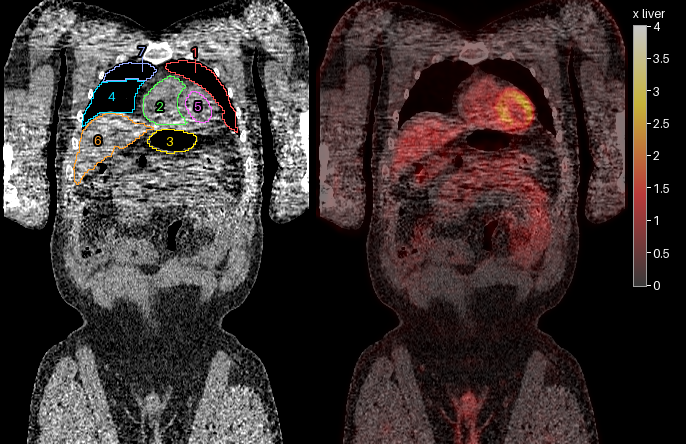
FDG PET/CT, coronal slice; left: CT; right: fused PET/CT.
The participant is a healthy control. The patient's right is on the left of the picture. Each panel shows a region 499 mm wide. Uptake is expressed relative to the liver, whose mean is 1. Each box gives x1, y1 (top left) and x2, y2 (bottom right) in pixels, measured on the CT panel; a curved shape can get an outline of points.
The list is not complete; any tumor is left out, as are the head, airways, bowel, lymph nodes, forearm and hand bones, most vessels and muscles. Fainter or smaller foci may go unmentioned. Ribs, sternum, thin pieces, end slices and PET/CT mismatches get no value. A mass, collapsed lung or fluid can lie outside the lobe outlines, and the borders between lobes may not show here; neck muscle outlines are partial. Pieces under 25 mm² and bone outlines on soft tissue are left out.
The plane lies in the front part of the trunk.
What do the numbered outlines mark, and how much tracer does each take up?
1: left upper lobe, mean uptake 0.1 times the liver's
2: right ventricle, mean uptake 0.9 times the liver's
3: stomach, mean uptake 0.2 times the liver's
4: right middle lobe, mean uptake 0.1 times the liver's
5: left ventricle, mean uptake 1.6 times the liver's
6: liver, mean uptake on this slice 0.9 times the whole liver's mean
7: right upper lobe, mean uptake 0.2 times the liver's
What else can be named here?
Myocardium: outline 190,85 198,85 203,88 215,101 217,116 213,124 197,126 185,119 180,112 178,107 179,95 186,86; mean uptake 1.7 times the liver's
Left humerus: x1=299 y1=111 x2=309 y2=150; mean uptake 0.2 times the liver's
Right humerus: x1=2 y1=142 x2=16 y2=200; mean uptake 0.2 times the liver's
Sternum: x1=143 y1=41 x2=171 y2=63
Right ribs: x1=117 y1=56 x2=121 y2=61 and x1=99 y1=72 x2=103 y2=80 and x1=89 y1=89 x2=92 y2=97 and x1=77 y1=111 x2=82 y2=121 and x1=72 y1=138 x2=76 y2=147 and x1=66 y1=166 x2=70 y2=175
Left ribs: x1=214 y1=67 x2=217 y2=75 and x1=227 y1=88 x2=231 y2=96 and x1=235 y1=108 x2=239 y2=118 and x1=240 y1=130 x2=245 y2=141 and x1=246 y1=158 x2=249 y2=170